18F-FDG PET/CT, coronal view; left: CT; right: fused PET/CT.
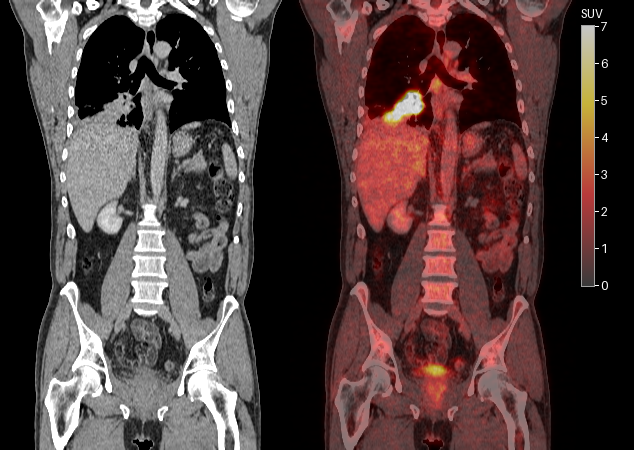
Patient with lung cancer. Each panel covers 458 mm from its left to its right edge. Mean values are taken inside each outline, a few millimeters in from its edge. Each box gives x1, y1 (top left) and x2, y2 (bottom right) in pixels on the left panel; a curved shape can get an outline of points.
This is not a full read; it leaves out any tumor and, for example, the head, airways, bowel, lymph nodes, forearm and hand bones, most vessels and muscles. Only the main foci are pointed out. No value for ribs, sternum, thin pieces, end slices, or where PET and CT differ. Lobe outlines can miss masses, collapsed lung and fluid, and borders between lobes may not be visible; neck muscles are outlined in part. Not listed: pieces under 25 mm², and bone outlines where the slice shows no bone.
The plane lies in the middle of the trunk.
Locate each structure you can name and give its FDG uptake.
| Structure | Location | Uptake |
|---|---|---|
| left adrenal gland | x1=171 y1=167 x2=179 y2=181 | - |
| right adrenal gland | x1=129 y1=163 x2=134 y2=181 | - |
| right kidney | x1=97 y1=201 x2=121 y2=233 | SUVmean 2.3, similar to the liver |
| liver | x1=66 y1=120 x2=137 y2=231 | SUVmean 2.4 |
| left lower lobe | x1=169 y1=92 x2=229 y2=132 | SUVmean 0.5, well below the liver |
| right lower lobe | outline 117,86 128,87 115,89 103,101 102,106 95,108 91,115 88,113 80,119 78,115 79,107 75,104 77,97 96,94 and x1=116 y1=96 x2=142 y2=128 | SUVmean 0.8, well below the liver |
| left upper lobe | x1=156 y1=15 x2=224 y2=100 | SUVmean 0.5, well below the liver |
| right upper lobe | x1=75 y1=17 x2=144 y2=98 | SUVmean 0.7, well below the liver |
| pancreas | x1=185 y1=157 x2=206 y2=170 | SUVmean 1.4, below the liver |
| spleen | x1=222 y1=144 x2=236 y2=177 and x1=182 y1=122 x2=199 y2=128 | SUVmean 1.5, below the liver |
| stomach | x1=172 y1=131 x2=191 y2=156 | SUVmean 2.0, below the liver |
| aorta | x1=150 y1=111 x2=166 y2=198 and x1=154 y1=41 x2=170 y2=57 | SUVmean 1.8, below the liver |
| left iliac vein | outline 162,304 165,304 172,318 179,326 179,338 177,340 172,333 169,322 158,314 159,306 | SUVmean 1.4, below the liver |
| right iliac vein | x1=115 y1=302 x2=130 y2=333 | SUVmean 1.2, below the liver |
| portal and splenic vein | x1=178 y1=159 x2=188 y2=168 | - |
| pulmonary artery | x1=166 y1=71 x2=184 y2=81 | SUVmean 2.6, similar to the liver |
| left gluteus medius | x1=227 y1=311 x2=248 y2=380 | SUVmean 0.9 |
| right gluteus medius | x1=43 y1=298 x2=69 y2=381 | SUVmean 0.9 |
| left gluteus minimus | x1=215 y1=328 x2=233 y2=383 | SUVmean 0.9 |
| right gluteus minimus | outline 70,313 77,326 79,346 66,372 58,378 54,378 56,371 65,359 68,345 70,344 70,330 68,329 68,315 | SUVmean 0.8 |
| left iliopsoas | x1=166 y1=232 x2=222 y2=344 | SUVmean 0.8 |
| right iliopsoas | x1=79 y1=227 x2=133 y2=336 | SUVmean 0.8 |
| left ilium and acetabulum | outline 227,294 229,296 231,294 237,302 237,306 228,315 217,337 212,352 215,372 214,374 209,372 196,374 193,378 184,382 183,393 178,395 178,386 180,385 183,369 190,351 194,343 207,336 218,325 222,318 224,300 | SUVmean 1.5 |
| left inferior pubic (ischiopubic) ramus | x1=157 y1=405 x2=166 y2=419 | - |
| right ilium and acetabulum | outline 68,281 72,281 76,287 76,306 81,320 99,337 102,357 111,386 110,391 105,389 103,379 98,378 94,372 87,368 75,368 73,366 80,353 81,343 78,324 68,301 68,296 65,293 60,293 | SUVmean 1.5 |
| right inferior pubic (ischiopubic) ramus | x1=120 y1=405 x2=128 y2=417 | - |
| right acetabulum | x1=97 y1=384 x2=102 y2=393 | - |
| sacrum | x1=134 y1=307 x2=156 y2=314 | - |
| left clavicle | x1=189 y1=0 x2=198 y2=5 | - |
| right clavicle | x1=87 y1=0 x2=97 y2=8 | SUVmean 0.8 |
| left femur | x1=188 y1=369 x2=239 y2=449 | SUVmean 0.7 |
| right femur | x1=45 y1=366 x2=99 y2=449 | SUVmean 0.7 |
| left humerus | x1=225 y1=0 x2=257 y2=18 | SUVmean 0.5 |
| right humerus | x1=36 y1=0 x2=62 y2=23 | SUVmean 0.4 |
| left scapula | x1=231 y1=15 x2=240 y2=20 and x1=210 y1=0 x2=216 y2=5 | - |
| right scapula | x1=45 y1=9 x2=67 y2=51 and x1=71 y1=2 x2=80 y2=14 | SUVmean 1.5 |
| vertebrae (parts of six levels) | x1=119 y1=0 x2=168 y2=14 and x1=138 y1=17 x2=154 y2=25 and x1=139 y1=204 x2=158 y2=224 and x1=134 y1=231 x2=163 y2=250 and x1=131 y1=255 x2=165 y2=276 and x1=131 y1=281 x2=166 y2=303 | SUVmean 2.4 |
| right ribs | x1=128 y1=13 x2=136 y2=20 and x1=82 y1=26 x2=95 y2=38 and x1=76 y1=49 x2=81 y2=61 and x1=71 y1=67 x2=76 y2=78 and x1=68 y1=86 x2=72 y2=96 and x1=68 y1=107 x2=72 y2=117 and x1=67 y1=124 x2=71 y2=136 and x1=62 y1=150 x2=66 y2=160 and x1=60 y1=172 x2=64 y2=181 and x1=62 y1=197 x2=66 y2=205 and x1=67 y1=223 x2=74 y2=237 | - |
| left ribs | outline 170,0 177,0 182,6 189,9 195,16 190,16 177,6 171,5 and x1=157 y1=13 x2=160 y2=18 and x1=204 y1=26 x2=212 y2=35 and x1=215 y1=43 x2=220 y2=51 and x1=221 y1=60 x2=226 y2=68 and x1=225 y1=81 x2=230 y2=91 and x1=227 y1=101 x2=232 y2=113 and x1=232 y1=122 x2=237 y2=134 and x1=238 y1=146 x2=242 y2=158 and x1=239 y1=172 x2=243 y2=181 and x1=237 y1=202 x2=240 y2=215 and x1=234 y1=236 x2=238 y2=243 | - |
An area of increased uptake lies in the chest, right of the midline, next to the right lower lobe and the liver, covering x1=93 y1=90 x2=133 y2=123; peak above SUV 7, the top of the scale. Focal uptake in the chest, near the midline, at x1=141 y1=79 x2=150 y2=91: peak SUV 4.3 in this picture.
Further areas of uptake in the abdomen or pelvis: x1=136 y1=366 x2=154 y2=374; peak SUV 5.6 in this picture.